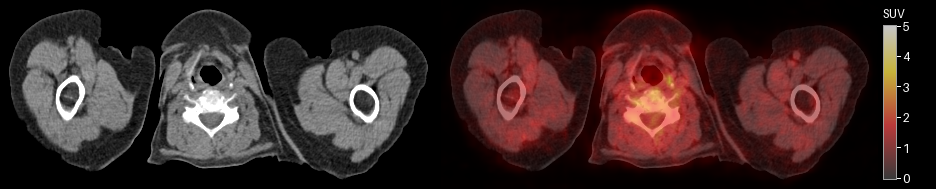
FDG PET/CT, axial slice; left: CT; right: fused PET/CT.
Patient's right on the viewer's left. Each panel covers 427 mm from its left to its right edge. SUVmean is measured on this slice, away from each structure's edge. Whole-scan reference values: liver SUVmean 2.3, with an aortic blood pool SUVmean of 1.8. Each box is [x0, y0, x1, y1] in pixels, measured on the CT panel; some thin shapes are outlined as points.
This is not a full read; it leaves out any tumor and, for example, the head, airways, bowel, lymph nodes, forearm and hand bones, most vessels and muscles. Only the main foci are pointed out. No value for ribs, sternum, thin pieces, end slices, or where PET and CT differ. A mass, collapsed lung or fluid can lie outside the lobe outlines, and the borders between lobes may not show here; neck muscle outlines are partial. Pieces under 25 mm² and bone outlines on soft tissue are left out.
Middle of the neck.
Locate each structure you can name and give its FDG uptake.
Anatomy and uptake:
Left humerus: [349, 84, 378, 122]; mean SUV 0.9
Right humerus: [56, 75, 84, 121]; mean SUV 1.1
Cervical vertebra: [183, 94, 237, 136]; mean SUV 2.2